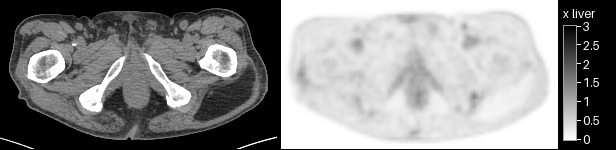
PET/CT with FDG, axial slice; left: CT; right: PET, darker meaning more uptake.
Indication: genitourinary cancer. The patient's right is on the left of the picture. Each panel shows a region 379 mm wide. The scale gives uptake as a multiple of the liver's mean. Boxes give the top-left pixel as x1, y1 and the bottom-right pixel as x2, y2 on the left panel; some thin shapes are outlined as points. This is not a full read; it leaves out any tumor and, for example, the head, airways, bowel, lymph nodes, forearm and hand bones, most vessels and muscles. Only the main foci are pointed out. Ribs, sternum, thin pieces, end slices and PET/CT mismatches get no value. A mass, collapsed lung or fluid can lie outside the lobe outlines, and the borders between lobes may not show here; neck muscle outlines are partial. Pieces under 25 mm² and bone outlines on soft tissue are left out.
The slice passes through the pelvis.
Structures:
Left gluteus maximus: x1=152 y1=112 x2=197 y2=131; mean uptake 0.3 times the liver's
Right gluteus maximus: outline 29,84 35,84 46,92 58,95 80,115 82,112 89,114 95,117 93,120 101,125 110,127 113,125 118,128 104,130 86,126 47,109 30,97 27,89 and x1=109 y1=115 x2=120 y2=125 and x1=100 y1=116 x2=110 y2=120; mean uptake 0.4 times the liver's
Left iliopsoas: x1=198 y1=39 x2=209 y2=50
Right iliopsoas: x1=59 y1=45 x2=70 y2=54
Left inferior pubic (ischiopubic) ramus and ischium: outline 143,54 147,54 159,64 169,81 189,92 190,97 185,104 172,106 167,103 167,92 154,76; mean uptake 0.4 times the liver's
Right inferior pubic (ischiopubic) ramus and ischium: outline 123,56 125,59 119,71 105,85 100,96 99,102 102,105 99,111 84,108 80,101 81,94 102,83 111,66; mean uptake 0.4 times the liver's
Left femur: x1=200 y1=44 x2=237 y2=77; mean uptake 0.4 times the liver's
Right femur: x1=27 y1=49 x2=64 y2=83; mean uptake 0.4 times the liver's